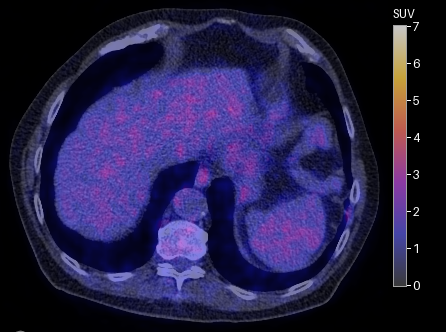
PET/CT with FDG, transverse slice; fused image.
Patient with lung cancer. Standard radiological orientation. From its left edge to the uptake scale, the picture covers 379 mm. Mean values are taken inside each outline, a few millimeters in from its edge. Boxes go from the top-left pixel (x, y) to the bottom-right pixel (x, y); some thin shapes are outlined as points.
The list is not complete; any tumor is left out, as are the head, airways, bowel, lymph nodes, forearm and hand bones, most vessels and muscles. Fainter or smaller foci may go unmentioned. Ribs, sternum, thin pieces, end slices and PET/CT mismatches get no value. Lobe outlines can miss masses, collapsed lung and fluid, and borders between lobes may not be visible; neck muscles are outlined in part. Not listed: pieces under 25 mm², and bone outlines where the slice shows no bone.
Level of the lung bases and upper abdomen.
| Structure | Location | Uptake |
|---|---|---|
| liver | (53, 66) to (249, 238) | SUVmean about 1.8 |
| left lower lobe | outline (216, 179) (229, 185) (230, 235) (236, 253) (246, 265) (277, 276) (307, 270) (319, 261) (346, 219) (326, 264) (309, 278) (281, 289) (250, 289) (226, 278) (211, 256) (208, 233) (213, 225) (213, 214) (206, 196) and outline (337, 99) (349, 136) (350, 184) (345, 170) (345, 153) (339, 126) (330, 107) (330, 103) | SUVmean about 0.6 |
| right lower lobe | outline (97, 85) (107, 85) (107, 88) (81, 109) (72, 127) (59, 140) (53, 159) (50, 201) (53, 215) (63, 228) (94, 245) (119, 245) (139, 230) (160, 179) (177, 166) (186, 163) (195, 163) (196, 166) (192, 184) (174, 190) (165, 203) (149, 258) (132, 269) (118, 272) (97, 269) (68, 255) (49, 230) (40, 199) (43, 148) (60, 106) (68, 92) | SUVmean about 0.5 |
| right middle lobe | (69, 43) to (159, 91) | SUVmean about 0.3 |
| left upper lobe | (305, 63) to (336, 102) | - |
| spleen | (246, 194) to (326, 272) | SUVmean about 1.9 |
| stomach | (236, 159) to (262, 202) | SUVmean about 1.6 |
| aorta | (173, 188) to (207, 219) | SUVmean about 1.4 |
| inferior vena cava | (162, 146) to (190, 164) | SUVmean about 1.5 |
| left deep back muscles | (185, 279) to (239, 309) | SUVmean about 0.8 |
| right deep back muscles | (119, 274) to (173, 298) | SUVmean about 1.0 |
| vertebrae (parts of two levels) | (156, 222) to (207, 259) and (159, 263) to (170, 267) and (191, 265) to (202, 272) and outline (157, 268) (173, 270) (177, 273) (193, 271) (202, 274) (202, 276) (196, 278) (190, 276) (183, 279) (179, 290) (177, 289) (176, 279) (173, 276) (160, 275) | SUVmean about 1.9 |
| right ribs | (103, 42) to (116, 51) and (48, 91) to (64, 122) and (34, 145) to (42, 170) and (34, 193) to (42, 222) and (60, 253) to (85, 273) and (106, 273) to (132, 279) | - |
| left ribs | (343, 106) to (353, 136) and (351, 180) to (358, 202) and (336, 228) to (349, 255) and (285, 279) to (313, 295) and (231, 286) to (256, 299) | - |